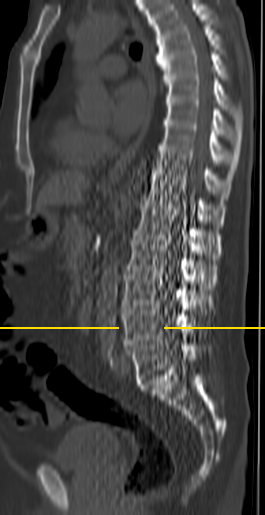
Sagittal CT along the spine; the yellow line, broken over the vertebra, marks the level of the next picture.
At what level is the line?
The line runs through the body of L4.
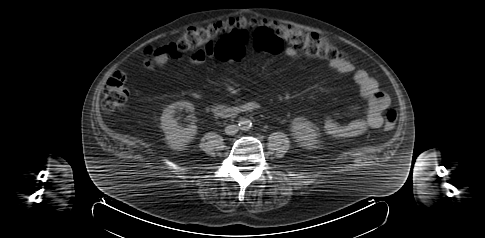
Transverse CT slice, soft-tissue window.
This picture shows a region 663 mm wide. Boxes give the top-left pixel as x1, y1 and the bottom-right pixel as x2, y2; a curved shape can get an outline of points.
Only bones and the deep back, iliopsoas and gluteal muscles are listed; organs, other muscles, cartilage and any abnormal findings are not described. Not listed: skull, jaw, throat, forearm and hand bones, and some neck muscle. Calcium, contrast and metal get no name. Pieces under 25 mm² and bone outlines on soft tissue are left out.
L4 vertebra at outline 243,137 254,138 260,143 267,167 263,168 260,174 244,188 243,198 240,200 241,186 229,170 214,172 230,155 234,143. Right ilium at x1=168 y1=162 x2=175 y2=167. Left deep back muscles: x1=247 y1=176 x2=292 y2=212. Right deep back muscles: x1=197 y1=177 x2=236 y2=210. The left psoas is at x1=268 y1=133 x2=288 y2=157. Right psoas at x1=200 y1=133 x2=224 y2=155.